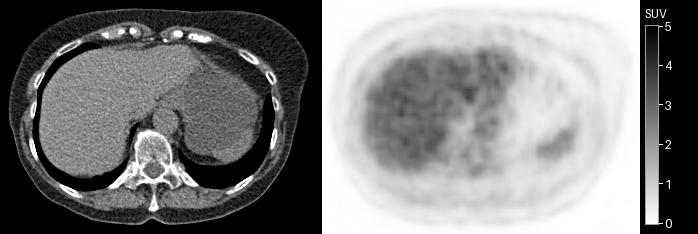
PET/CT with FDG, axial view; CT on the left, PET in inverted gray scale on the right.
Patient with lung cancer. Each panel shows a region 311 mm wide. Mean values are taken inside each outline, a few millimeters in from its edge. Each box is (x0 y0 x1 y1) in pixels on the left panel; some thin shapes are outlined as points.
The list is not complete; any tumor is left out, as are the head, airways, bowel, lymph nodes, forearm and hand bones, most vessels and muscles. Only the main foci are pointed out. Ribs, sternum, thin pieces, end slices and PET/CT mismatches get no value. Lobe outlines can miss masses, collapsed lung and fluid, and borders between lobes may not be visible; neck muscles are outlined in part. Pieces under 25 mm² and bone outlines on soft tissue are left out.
Level of the lung bases and upper abdomen.
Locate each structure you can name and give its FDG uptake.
Liver (40 44 199 174): SUVmean 2.8. Left lower lobe outline 268,95 273,123 267,149 256,170 239,182 222,188 198,183 189,174 180,154 200,166 225,166 244,157 262,133 263,107: SUVmean 0.6, well below the liver. Right lower lobe: outline 63,55 73,56 56,67 40,92 37,142 45,159 55,169 78,180 107,174 125,161 116,179 101,188 77,190 55,179 46,170 35,148 38,87 54,61 and (131 126 136 137). Right middle lobe at (65 43 97 54). Spleen: (212 132 251 160). The stomach is at (171 66 254 153), SUVmean 0.7, well below the liver. The aorta is at (152 107 177 134), SUVmean 2.2, below the liver. Inferior vena cava at (125 107 137 119). Left deep back muscles (160 189 213 208): SUVmean 0.9. Right deep back muscles (95 189 148 206): SUVmean 1.0. The vertebrae (parts of two levels) are at (126 132 181 188) and (149 192 157 210), SUVmean 1.7. The right ribs are at (57 43 77 56) and (34 74 44 88) and (31 103 36 117) and (29 138 37 160) and (109 164 134 186) and (60 184 81 197). The left ribs are at (240 50 258 63) and (266 72 274 83) and (272 98 278 109) and (271 129 276 148) and (175 166 196 185) and (226 177 251 193).